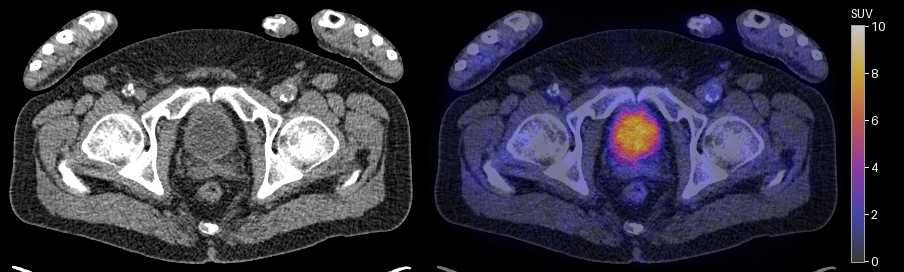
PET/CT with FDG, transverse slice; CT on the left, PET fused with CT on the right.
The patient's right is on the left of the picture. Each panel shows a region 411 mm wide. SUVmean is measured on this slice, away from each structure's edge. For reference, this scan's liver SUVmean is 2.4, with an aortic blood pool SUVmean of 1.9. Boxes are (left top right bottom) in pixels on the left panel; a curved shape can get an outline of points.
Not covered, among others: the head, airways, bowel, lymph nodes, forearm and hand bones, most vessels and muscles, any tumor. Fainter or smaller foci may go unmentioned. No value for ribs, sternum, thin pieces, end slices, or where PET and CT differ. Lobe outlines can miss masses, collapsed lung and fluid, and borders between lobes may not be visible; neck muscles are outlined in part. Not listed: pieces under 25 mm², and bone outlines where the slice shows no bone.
Pelvis.
| Structure | Location | Uptake |
|---|---|---|
| bladder | (185 106 235 155) | SUV up to 8.8 here |
| left femoral artery | (280 84 296 102) | - |
| right femoral artery | (122 84 133 95) | - |
| left femoral vein | (271 86 283 99) | - |
| right femoral vein | (133 87 146 100) | - |
| left gluteus maximus | (233 183 381 242) | mean SUV 0.6 |
| right gluteus maximus | (43 186 187 245) | mean SUV 0.7 |
| right gluteus medius | (37 132 64 180) | mean SUV 0.9 |
| left iliopsoas muscle | (297 90 329 114) | mean SUV 0.7 |
| right iliopsoas muscle | (96 92 121 108) | mean SUV 0.8 |
| left acetabulum, ischium and pubis | outline 222,86 241,87 260,106 281,116 281,123 272,138 272,149 300,170 300,179 284,183 269,196 257,197 265,175 265,126 259,119 252,122 242,119 229,103 213,100 214,92 | mean SUV 1.3 |
| right acetabulum, ischium and pubis | outline 179,87 203,87 207,97 191,106 181,117 165,117 155,124 156,174 163,189 161,194 156,194 119,172 150,146 150,135 142,122 142,115 167,100 | mean SUV 1.1 |
| coccyx or lowest sacrum | (199 223 218 234) | - |
| left femur | (278 116 340 171) and (341 169 359 188) | mean SUV 1.0 |
| right femur | (77 113 143 167) and (58 159 87 192) | mean SUV 0.9 |